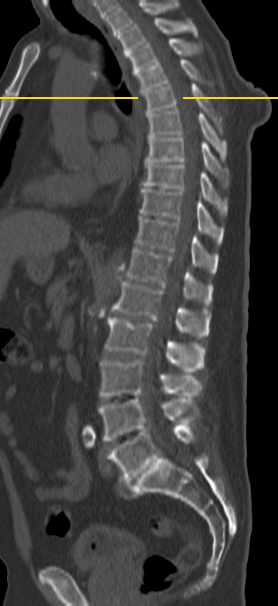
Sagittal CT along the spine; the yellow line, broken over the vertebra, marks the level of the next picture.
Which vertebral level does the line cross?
Level: T6.
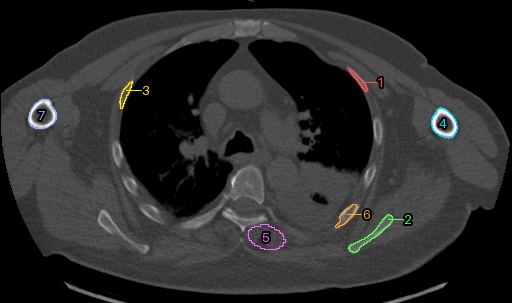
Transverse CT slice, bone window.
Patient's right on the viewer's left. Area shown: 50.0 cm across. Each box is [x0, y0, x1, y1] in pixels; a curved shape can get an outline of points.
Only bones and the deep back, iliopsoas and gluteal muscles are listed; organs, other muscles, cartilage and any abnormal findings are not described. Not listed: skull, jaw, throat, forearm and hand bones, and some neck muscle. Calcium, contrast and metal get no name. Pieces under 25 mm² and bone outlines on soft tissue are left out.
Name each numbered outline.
1: left rib 3
2: left scapula
3: right rib 3
4: left humerus
5: left paraspinal muscles
6: left rib 6
7: right humerus
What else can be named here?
T6: [230, 165, 264, 204] and outline 229,208 240,217 253,218 263,215 267,218 242,229 230,218 223,215 223,212
Left rib 4: [374, 118, 381, 145]
Left rib 5: [364, 167, 374, 188]
Right rib 2: [166, 40, 187, 52]
Right rib 4: [113, 142, 121, 166]
Right rib 5: [123, 177, 137, 194]
Right rib 6: [141, 205, 163, 222]
Right rib 7: [184, 195, 227, 227]
Sternum: [231, 20, 265, 36]
Right scapula: outline 101,209 108,213 129,239 137,244 146,245 147,250 141,252 119,235 102,227 98,222
Right paraspinal muscles: [200, 219, 237, 246]